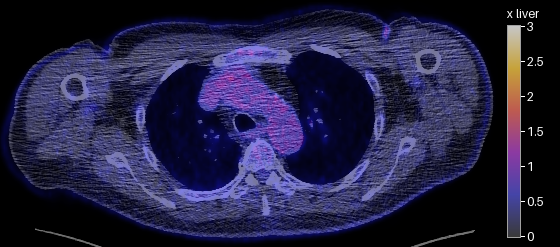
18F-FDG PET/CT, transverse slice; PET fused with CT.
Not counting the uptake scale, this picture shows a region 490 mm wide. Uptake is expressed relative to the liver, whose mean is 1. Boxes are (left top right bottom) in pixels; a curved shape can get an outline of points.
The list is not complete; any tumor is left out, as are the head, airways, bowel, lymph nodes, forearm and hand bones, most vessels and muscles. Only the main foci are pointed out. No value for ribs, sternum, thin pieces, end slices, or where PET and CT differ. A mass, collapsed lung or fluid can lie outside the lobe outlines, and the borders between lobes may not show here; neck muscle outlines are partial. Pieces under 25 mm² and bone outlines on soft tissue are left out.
Thoracic level.
[{"structure": "left lower lobe", "location": "(286 156 348 184)"}, {"structure": "left upper lobe", "location": "(287 54 371 170)", "uptake": "mean uptake 0.2 times the liver's"}, {"structure": "right upper lobe", "location": "(146 68 239 190)", "uptake": "mean uptake 0.2 times the liver's"}, {"structure": "aorta", "location": "(223 77 300 153)", "uptake": "mean uptake 0.8 times the liver's"}, {"structure": "left deep back muscles", "location": "(270 190 301 211)", "uptake": "mean uptake 0.4 times the liver's"}, {"structure": "right deep back muscles", "location": "(228 192 260 214)", "uptake": "mean uptake 0.4 times the liver's"}, {"structure": "left humerus", "location": "(415 49 440 73)", "uptake": "mean uptake 0.2 times the liver's"}, {"structure": "right humerus", "location": "(60 73 88 100)", "uptake": "mean uptake 0.3 times the liver's"}, {"structure": "left scapula", "location": "outline 405,136 414,139 412,148 398,157 386,182 369,198 363,199 369,190 380,184 387,176 394,165 400,141"}, {"structure": "right scapula", "location": "(106 152 136 180) and (138 182 174 207)"}, {"structure": "sternum", "location": "(215 45 284 66)"}, {"structure": "vertebrae (parts of two levels)", "location": "(244 141 278 171) and (267 172 293 194) and (245 174 257 183) and (231 186 246 197) and (262 196 269 214)", "uptake": "mean uptake 0.7 times the liver's"}, {"structure": "right ribs", "location": "(161 59 187 81) and (136 107 144 131) and (144 147 158 170) and outline 240,163 245,174 226,197 192,200 177,192 179,188 192,192 219,189 238,175"}, {"structure": "left ribs", "location": "(313 46 339 57) and (366 73 378 94) and (374 116 382 139) and (328 161 366 190) and (277 164 311 188)"}]